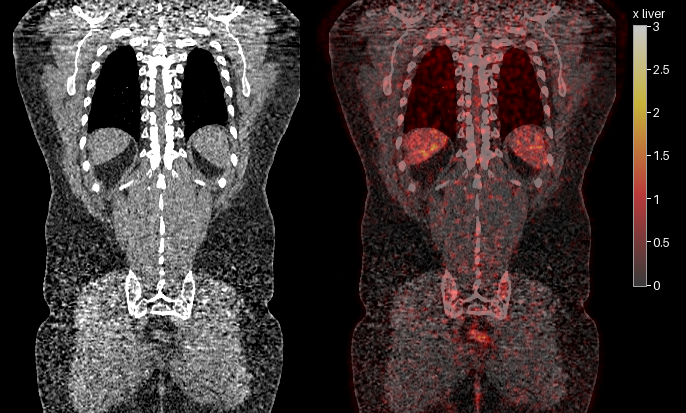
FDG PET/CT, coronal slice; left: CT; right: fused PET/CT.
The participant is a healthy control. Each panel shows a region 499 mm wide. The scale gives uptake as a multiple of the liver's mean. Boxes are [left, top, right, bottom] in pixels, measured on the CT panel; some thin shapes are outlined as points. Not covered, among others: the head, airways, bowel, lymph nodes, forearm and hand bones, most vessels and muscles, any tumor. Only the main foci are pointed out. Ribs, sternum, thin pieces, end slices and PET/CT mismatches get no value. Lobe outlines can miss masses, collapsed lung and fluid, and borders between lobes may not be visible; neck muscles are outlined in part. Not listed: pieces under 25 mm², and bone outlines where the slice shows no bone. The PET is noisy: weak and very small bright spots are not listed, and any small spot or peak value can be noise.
The plane lies in the back part of the trunk.
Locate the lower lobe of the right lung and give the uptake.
At [88, 48, 139, 141]; about 0.4 x liver.
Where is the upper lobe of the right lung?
At [117, 47, 123, 50].
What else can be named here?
Right gluteus maximus: [71, 274, 148, 412]; about 0.1 x liver
Liver: [88, 129, 129, 164]; here 0.9 times the whole liver's mean
Right paraspinal muscles: [116, 180, 158, 298] and [136, 0, 157, 50]; about 0.2 x liver
Left ribs: [193, 28, 208, 33] and [182, 38, 195, 46] and [210, 42, 220, 50] and [180, 53, 185, 61] and [218, 57, 224, 65] and [175, 64, 182, 72] and [221, 70, 228, 80] and [174, 79, 180, 88] and [226, 86, 231, 96] and [172, 92, 179, 103] and [228, 105, 232, 115] and [173, 110, 179, 119] and [230, 127, 235, 138] and [175, 129, 182, 137] and [178, 149, 185, 156] and [230, 154, 235, 164] and [218, 179, 224, 186] and [195, 180, 203, 184]
Left iliac bone: [181, 271, 194, 314]; about 0.7 x liver
Right ribs: [110, 29, 129, 39] and [130, 37, 139, 44] and [97, 45, 105, 55] and [136, 53, 142, 59] and [92, 63, 98, 72] and [139, 67, 145, 75] and [140, 79, 146, 90] and [87, 81, 93, 90] and [141, 95, 147, 106] and [84, 97, 89, 106] and [141, 110, 148, 121] and [82, 114, 86, 125] and [142, 129, 147, 137] and [80, 138, 84, 147] and [140, 149, 145, 156] and [83, 161, 88, 170] and [93, 183, 97, 191] and [119, 183, 128, 189]
Lower lobe of the left lung: [182, 50, 226, 140]; about 0.4 x liver
Right iliac bone: [126, 271, 140, 311]; about 0.6 x liver
Spleen: [192, 127, 229, 167]; about 0.7 x liver
Left scapula: outline 238,6 242,6 242,9 239,14 232,18 228,23 228,31 233,37 236,38 242,51 245,64 245,78 249,88 247,96 245,96 243,93 242,76 244,64 238,52 238,45 235,40 229,36 224,23 214,20 210,15 228,15; about 0.3 x liver
Left paraspinal muscles: [164, 164, 207, 296] and [163, 0, 182, 52]; about 0.2 x liver
Vertebrae (parts of 17 levels): [157, 3, 161, 11] and [158, 18, 161, 25] and [157, 32, 162, 41] and [141, 37, 147, 46] and [175, 40, 181, 47] and [153, 44, 165, 53] and [141, 53, 179, 68] and [146, 67, 156, 82] and [162, 69, 175, 84] and [149, 82, 154, 91] and [163, 85, 171, 91] and [165, 94, 170, 106] and [149, 95, 154, 106] and [166, 110, 171, 123] and [149, 113, 154, 123] and [165, 126, 172, 147] and [150, 127, 156, 147] and [146, 144, 159, 169] and [163, 144, 178, 169] and [146, 170, 151, 176] and [171, 170, 177, 176] and [157, 174, 165, 188] and [159, 195, 162, 208] and [159, 217, 164, 233] and [158, 239, 162, 251] and [158, 256, 162, 263] and [160, 271, 163, 273]; about 0.3 x liver
Left gluteus maximus: [171, 275, 241, 408]; about 0.2 x liver
Sacrum: outline 158,281 163,281 160,292 165,297 172,300 181,300 182,307 187,313 185,318 178,317 175,314 152,314 150,312 154,305 166,305 171,310 174,307 175,303 173,301 165,301 160,296 155,298 154,301 147,301 143,306 145,309 144,314 140,317 135,317 135,305 138,305 141,299 148,300 155,296 158,292; about 0.5 x liver
Right scapula: outline 73,6 79,7 85,15 93,16 94,18 107,15 104,20 92,26 89,36 85,37 81,42 76,59 74,91 69,94 66,83 75,69 77,48 79,42 90,31 88,23 73,11; about 0.4 x liver